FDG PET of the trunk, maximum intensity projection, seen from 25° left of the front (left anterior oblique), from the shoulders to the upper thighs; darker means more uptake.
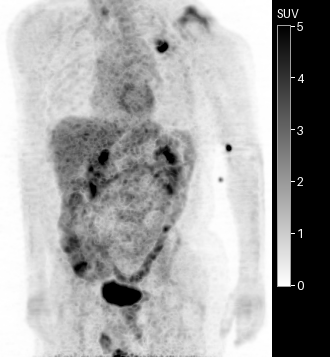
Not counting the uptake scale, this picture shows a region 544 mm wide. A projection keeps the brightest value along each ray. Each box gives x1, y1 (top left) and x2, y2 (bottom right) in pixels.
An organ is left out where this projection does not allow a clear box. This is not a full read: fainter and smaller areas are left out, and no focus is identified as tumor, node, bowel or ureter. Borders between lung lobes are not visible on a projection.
[{"structure": "heart", "location": "x1=87 y1=71 x2=159 y2=131", "uptake": "peak SUV 3.7 in this picture"}, {"structure": "liver", "location": "x1=48 y1=116 x2=141 y2=197", "uptake": "projected value about SUV 2.6"}, {"structure": "left kidney", "location": "x1=148 y1=142 x2=188 y2=204", "uptake": "peak above SUV 5, the top of the scale"}, {"structure": "right kidney", "location": "x1=78 y1=146 x2=117 y2=206", "uptake": "peak above SUV 5, the top of the scale"}, {"structure": "urinary bladder", "location": "x1=99 y1=280 x2=144 y2=311", "uptake": "peak above SUV 5, the top of the scale"}]
Focal uptake in the left lung field, in or next to the left upper lobe, at x1=155 y1=40 x2=169 y2=53: peak above SUV 5, the top of the scale. A focus of increased uptake lies in the left arm or shoulder, at x1=225 y1=145 x2=231 y2=152; peak above SUV 5, the top of the scale. There is a focus of increased uptake in the region below the hip bones, near the midline (peak above SUV 5, the top of the scale), at x1=112 y1=349 x2=124 y2=356. Focal uptake at the level of the lower neck or upper chest, 17 cm left of the midline, at x1=184 y1=7 x2=196 y2=15: peak SUV 3.9 in this picture. There is a focus of increased uptake over the right thyroid lobe (peak SUV 3.5 in this picture), at x1=102 y1=9 x2=107 y2=14. There is a focus of increased uptake in the left arm or shoulder (peak SUV 3.5 in this picture), at x1=180 y1=16 x2=189 y2=23.
Further areas of uptake project over the abdomen or pelvis at x1=73 y1=260 x2=87 y2=273 and x1=69 y1=238 x2=79 y2=246; brightest of these: peak above SUV 5, the top of the scale.